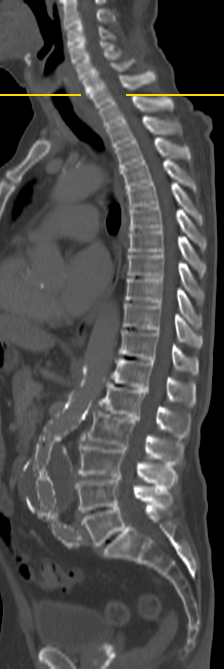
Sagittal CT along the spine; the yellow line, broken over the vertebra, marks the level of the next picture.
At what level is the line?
The line crosses the C7 vertebral body.
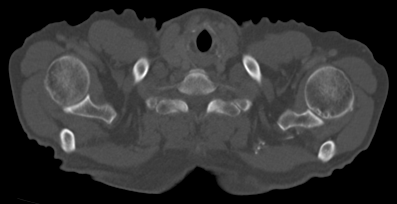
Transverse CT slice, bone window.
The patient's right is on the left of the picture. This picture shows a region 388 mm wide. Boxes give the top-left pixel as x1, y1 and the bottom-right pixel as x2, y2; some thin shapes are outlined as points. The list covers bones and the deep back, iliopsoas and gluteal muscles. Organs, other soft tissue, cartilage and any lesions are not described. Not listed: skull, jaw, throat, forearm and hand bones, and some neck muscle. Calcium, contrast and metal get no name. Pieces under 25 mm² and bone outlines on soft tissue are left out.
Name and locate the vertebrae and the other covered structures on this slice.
C7 vertebra at x1=176 y1=70 x2=215 y2=94. Part of T1: x1=207 y1=99 x2=240 y2=115 and x1=156 y1=99 x2=187 y2=114. Left 1st rib at x1=235 y1=99 x2=251 y2=111. Right 1st rib at x1=145 y1=97 x2=158 y2=107. Left clavicle at x1=242 y1=54 x2=261 y2=84. Right clavicle at x1=132 y1=57 x2=149 y2=84. Left humerus at x1=304 y1=66 x2=353 y2=121. Right humerus at x1=44 y1=55 x2=89 y2=107. Left scapula at x1=278 y1=108 x2=326 y2=130 and x1=318 y1=140 x2=336 y2=161. Right scapula: x1=61 y1=94 x2=115 y2=123 and x1=59 y1=128 x2=75 y2=152. Left deep back muscles (part): x1=204 y1=115 x2=232 y2=146. The right deep back muscles (part) are at x1=162 y1=115 x2=190 y2=143.